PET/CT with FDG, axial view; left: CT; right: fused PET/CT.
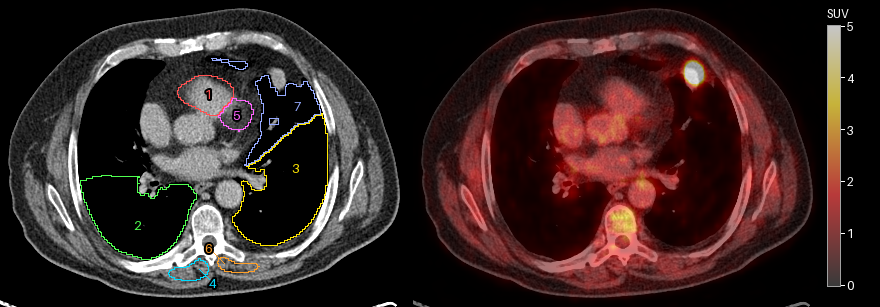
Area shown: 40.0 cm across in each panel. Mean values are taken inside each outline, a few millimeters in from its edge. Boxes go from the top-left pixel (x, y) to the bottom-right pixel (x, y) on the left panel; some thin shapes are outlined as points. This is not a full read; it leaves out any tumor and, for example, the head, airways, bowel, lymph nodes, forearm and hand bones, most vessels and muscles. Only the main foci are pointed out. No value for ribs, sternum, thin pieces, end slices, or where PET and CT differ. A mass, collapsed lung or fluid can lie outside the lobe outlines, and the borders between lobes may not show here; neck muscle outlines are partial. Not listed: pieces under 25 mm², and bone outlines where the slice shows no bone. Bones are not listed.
Chest.
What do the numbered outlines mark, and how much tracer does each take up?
1: right ventricle, SUVmean 1.2
2: right lower lobe, SUVmean 0.4
3: left lower lobe, SUVmean 0.4
4: right deep back muscles, SUVmean 1.2
5: myocardium
6: left deep back muscles, SUVmean 1.0
7: left upper lobe, SUVmean 0.5
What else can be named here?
Right middle lobe: (78, 59) to (163, 179); SUVmean 0.4
Left atrium: (172, 146) to (220, 177); SUVmean 1.5
Right atrium: (138, 103) to (171, 145); SUVmean 1.6
Aorta: (174, 115) to (207, 143) and (215, 180) to (242, 208); SUVmean 1.8
Focal uptake in the chest, left of the midline, next to the left upper lobe, at (271, 60) to (291, 85): peak above SUV 5, the top of the scale.